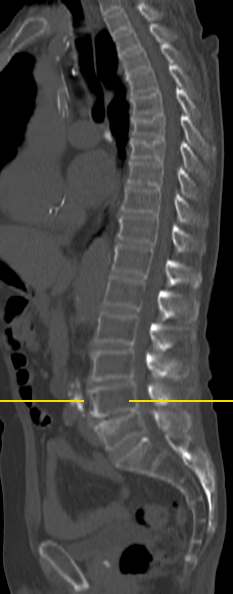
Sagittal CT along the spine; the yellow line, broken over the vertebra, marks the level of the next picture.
The line crosses the L4 vertebral body.
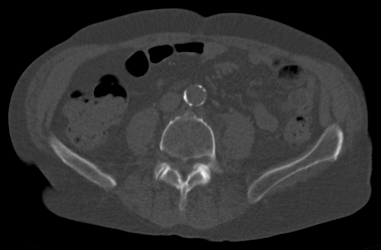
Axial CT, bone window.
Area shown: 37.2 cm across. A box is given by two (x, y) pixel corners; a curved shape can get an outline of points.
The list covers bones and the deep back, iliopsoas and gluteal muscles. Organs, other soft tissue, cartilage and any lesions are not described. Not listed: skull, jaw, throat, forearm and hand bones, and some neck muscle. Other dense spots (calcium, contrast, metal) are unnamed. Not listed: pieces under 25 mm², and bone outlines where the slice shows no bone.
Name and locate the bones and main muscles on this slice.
[{"structure": "L4 vertebra", "location": "(159, 113)-(221, 172) and outline (196, 164) (201, 164) (201, 173) (207, 183) (191, 187) (186, 193) (184, 209) (181, 209) (181, 190) (159, 177) (169, 167) (177, 171) (184, 182)"}, {"structure": "part of L5", "location": "(201, 165)-(210, 181) and (155, 164)-(167, 178)"}, {"structure": "left ilium", "location": "outline (333, 122) (337, 122) (343, 131) (343, 143) (335, 160) (299, 170) (271, 186) (255, 203) (248, 203) (248, 188) (262, 173) (303, 156)"}, {"structure": "right ilium", "location": "outline (51, 134) (65, 147) (109, 174) (115, 186) (105, 189) (64, 163) (48, 143)"}, {"structure": "left deep back muscles", "location": "(190, 187)-(241, 227)"}, {"structure": "right deep back muscles", "location": "(119, 177)-(177, 223)"}, {"structure": "left gluteus medius", "location": "(278, 164)-(327, 190)"}, {"structure": "left psoas", "location": "(224, 114)-(252, 158)"}, {"structure": "right psoas", "location": "(127, 108)-(157, 153)"}]